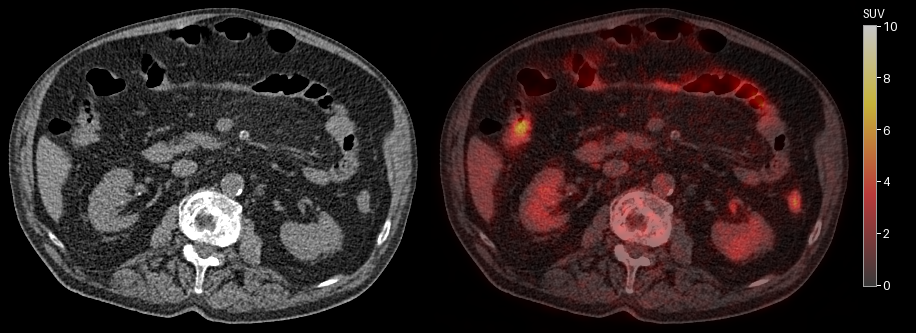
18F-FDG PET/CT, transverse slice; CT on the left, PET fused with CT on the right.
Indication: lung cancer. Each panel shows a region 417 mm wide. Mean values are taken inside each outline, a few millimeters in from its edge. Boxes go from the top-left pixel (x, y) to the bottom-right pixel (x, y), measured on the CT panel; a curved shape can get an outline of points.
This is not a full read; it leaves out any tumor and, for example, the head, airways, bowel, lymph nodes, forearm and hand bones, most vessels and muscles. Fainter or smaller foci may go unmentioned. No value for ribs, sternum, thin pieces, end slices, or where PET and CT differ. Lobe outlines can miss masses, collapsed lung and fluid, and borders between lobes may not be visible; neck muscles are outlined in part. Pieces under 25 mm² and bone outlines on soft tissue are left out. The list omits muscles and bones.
The slice passes through the abdomen.
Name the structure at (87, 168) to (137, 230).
Right kidney, SUVmean 2.5.
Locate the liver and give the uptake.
At (36, 136) to (71, 220); SUVmean 1.8.
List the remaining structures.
Left kidney: (279, 211) to (342, 258); SUVmean 2.4
Pancreas: (178, 131) to (222, 150); SUVmean 1.7
Inferior vena cava: (172, 159) to (197, 176); SUVmean 1.4
Aorta: (221, 173) to (243, 195); SUVmean 1.9
There is increased uptake outside the named organs at (361, 198) to (366, 206) and (326, 99) to (332, 106) (highest among them: peak SUV 5.0 in this picture). Uptake is also increased at (82, 120) to (97, 137) (peak SUV 6.6 in this picture).